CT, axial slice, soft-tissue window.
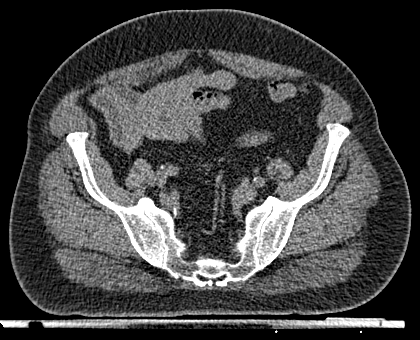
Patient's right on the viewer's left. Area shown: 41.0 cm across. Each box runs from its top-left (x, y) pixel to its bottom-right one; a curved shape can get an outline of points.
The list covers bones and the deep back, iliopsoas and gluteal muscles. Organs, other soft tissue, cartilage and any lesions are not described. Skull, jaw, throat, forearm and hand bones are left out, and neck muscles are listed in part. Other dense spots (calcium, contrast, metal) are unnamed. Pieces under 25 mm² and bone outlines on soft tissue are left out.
Pelvis.
The left ilium is at outline (328, 123) (340, 123) (349, 132) (338, 148) (327, 184) (317, 196) (301, 205) (284, 246) (270, 263) (261, 267) (257, 255) (259, 234) (271, 212) (270, 200) (273, 197) (290, 202) (313, 186) (330, 152). Right ilium: outline (71, 133) (86, 133) (84, 150) (93, 178) (105, 196) (124, 207) (135, 207) (139, 200) (146, 200) (144, 215) (155, 225) (163, 245) (158, 266) (148, 263) (137, 252) (122, 219) (88, 192) (67, 139). Sacrum: outline (265, 202) (270, 203) (270, 212) (261, 223) (255, 250) (260, 269) (246, 279) (230, 279) (224, 286) (219, 286) (216, 279) (211, 278) (212, 283) (199, 286) (192, 279) (176, 278) (162, 267) (165, 248) (156, 223) (145, 213) (147, 203) (169, 214) (173, 236) (183, 243) (183, 249) (178, 253) (184, 262) (190, 265) (197, 260) (209, 259) (235, 265) (242, 258) (237, 243) (245, 236) (247, 216). Left gluteus maximus: (257, 245) to (363, 292). Right gluteus maximus at (54, 248) to (166, 290). Left gluteus medius at (290, 148) to (377, 252). Right gluteus medius at (40, 157) to (129, 252). Left gluteus minimus at (328, 142) to (350, 189). Right gluteus minimus at outline (64, 150) (72, 154) (84, 187) (103, 209) (85, 201) (74, 189) (60, 158). Left iliopsoas: (267, 128) to (330, 199). Right iliopsoas: (88, 148) to (152, 204).